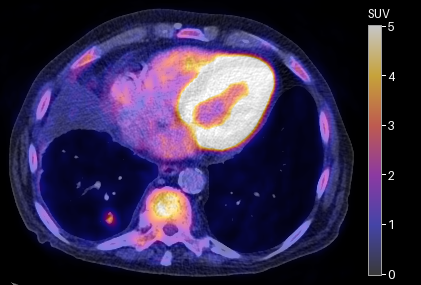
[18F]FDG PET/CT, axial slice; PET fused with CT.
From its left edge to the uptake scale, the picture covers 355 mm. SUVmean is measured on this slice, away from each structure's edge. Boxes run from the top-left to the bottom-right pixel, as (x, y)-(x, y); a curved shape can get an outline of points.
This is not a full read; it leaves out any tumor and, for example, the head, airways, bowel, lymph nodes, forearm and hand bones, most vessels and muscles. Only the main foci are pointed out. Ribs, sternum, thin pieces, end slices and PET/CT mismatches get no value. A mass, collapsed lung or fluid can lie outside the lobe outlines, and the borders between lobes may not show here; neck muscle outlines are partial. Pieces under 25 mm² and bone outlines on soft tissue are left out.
Chest.
On this slice:
- Left lower lobe: (205, 87)-(321, 250)
- Right lower lobe: (40, 130)-(156, 240)
- Myocardium: outline (242, 56) (261, 60) (272, 68) (275, 92) (258, 123) (244, 139) (233, 146) (211, 146) (206, 139) (230, 133) (242, 124) (265, 90) (266, 74) (250, 66) (228, 70) (212, 89) (190, 105) (185, 116) (179, 100) (209, 68); over SUV 5, where the scale ends
- Left atrium: (151, 120)-(204, 155); SUVmean about 2.5
- Right atrium: (108, 70)-(175, 143); SUVmean about 1.8
- Left ventricle: (186, 67)-(265, 138); SUVmean about 4.6
- Right ventricle: (146, 47)-(241, 101); SUVmean about 2.9
- Aorta: (179, 168)-(204, 193); SUVmean about 1.1
- Left deep back muscles: (173, 247)-(219, 266); SUVmean about 0.6
- Right deep back muscles: (119, 245)-(161, 261); SUVmean about 0.9
- Sternum: (177, 28)-(206, 39)
- Vertebrae (parts of two levels): (134, 187)-(202, 255) and (162, 250)-(170, 264); SUVmean about 3.4
- Right ribs: (71, 47)-(98, 67) and (37, 91)-(48, 119) and (29, 145)-(36, 172) and (36, 204)-(68, 243) and outline (141, 218) (148, 222) (148, 226) (132, 244) (110, 249) (99, 247) (135, 230)
- Left ribs: (286, 59)-(309, 81) and (320, 113)-(327, 143) and (317, 170)-(327, 198) and (260, 222)-(309, 260) and (200, 236)-(238, 256)
A focus of increased uptake lies in the right lung field, in or next to the right lower lobe, at (107, 215)-(112, 221); peak SUV 3.7 in this picture.